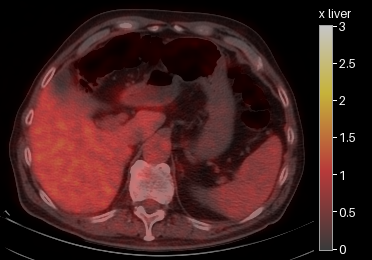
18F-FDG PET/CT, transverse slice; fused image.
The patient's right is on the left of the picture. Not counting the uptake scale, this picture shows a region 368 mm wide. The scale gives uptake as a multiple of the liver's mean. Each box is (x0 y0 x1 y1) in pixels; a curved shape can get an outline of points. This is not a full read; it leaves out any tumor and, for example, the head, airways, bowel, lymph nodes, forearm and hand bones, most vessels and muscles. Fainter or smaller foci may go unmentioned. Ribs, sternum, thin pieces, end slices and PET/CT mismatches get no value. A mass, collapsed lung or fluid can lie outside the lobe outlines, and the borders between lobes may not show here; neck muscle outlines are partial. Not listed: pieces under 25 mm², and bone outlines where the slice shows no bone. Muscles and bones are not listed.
Abdominal level.
Structures:
Gallbladder: (58 72 70 84)
Liver: (29 69 165 210) and (125 101 160 105); mean uptake on this slice 1.0 times the whole liver's mean
Spleen: (193 136 281 218); mean uptake 0.7 times the liver's
Stomach: (125 37 234 159); mean uptake 0.2 times the liver's
Aorta: (143 137 170 163); mean uptake 0.8 times the liver's
Inferior vena cava: (127 133 140 144)
Portal and splenic vein: (97 113 126 128)